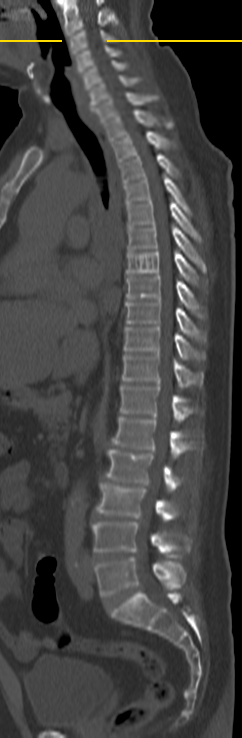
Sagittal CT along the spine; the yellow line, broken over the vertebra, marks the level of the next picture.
Level: C3.
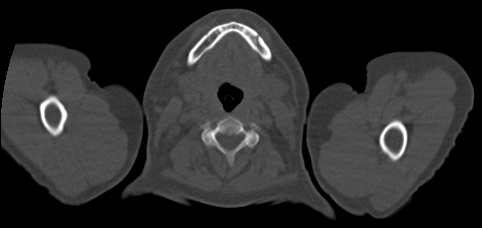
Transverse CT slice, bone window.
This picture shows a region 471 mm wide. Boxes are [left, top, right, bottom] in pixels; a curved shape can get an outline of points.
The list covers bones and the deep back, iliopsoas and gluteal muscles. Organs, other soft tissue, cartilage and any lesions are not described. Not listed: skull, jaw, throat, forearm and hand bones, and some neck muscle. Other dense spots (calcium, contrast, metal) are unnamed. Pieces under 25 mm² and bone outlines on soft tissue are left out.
[{"structure": "C3", "location": "outline 228,117 239,120 244,131 251,130 251,123 260,128 254,131 259,137 256,144 241,147 233,155 233,165 219,148 206,144 201,137 204,130 201,125 210,122 210,128 214,129 220,120"}, {"structure": "left humerus", "location": "[379, 119, 406, 162]"}, {"structure": "right humerus", "location": "[40, 95, 67, 136]"}]